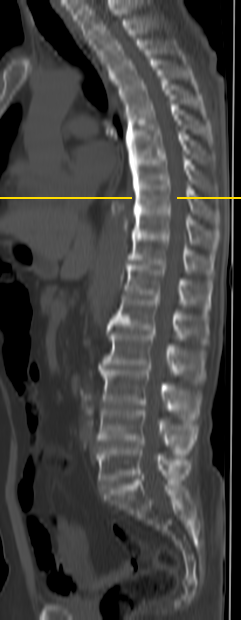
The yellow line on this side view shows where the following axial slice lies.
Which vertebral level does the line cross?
The slice is at T9.
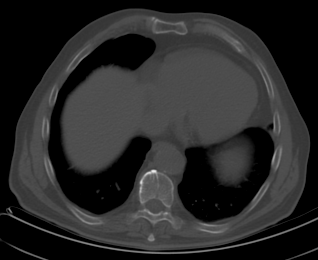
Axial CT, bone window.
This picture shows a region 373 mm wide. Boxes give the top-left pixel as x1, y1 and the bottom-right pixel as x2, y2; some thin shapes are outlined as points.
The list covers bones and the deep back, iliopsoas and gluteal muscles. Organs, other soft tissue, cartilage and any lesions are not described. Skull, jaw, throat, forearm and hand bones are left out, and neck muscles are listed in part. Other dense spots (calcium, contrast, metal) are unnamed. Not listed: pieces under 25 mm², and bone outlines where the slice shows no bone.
| Structure | Location |
|---|---|
| part of T8 | x1=148 y1=235 x2=153 y2=241 |
| T9 | x1=139 y1=170 x2=173 y2=207 and x1=126 y1=209 x2=182 y2=228 |
| left rib 5 | x1=258 y1=65 x2=273 y2=98 |
| left rib 6 | x1=273 y1=113 x2=280 y2=133 |
| left rib 7 | x1=271 y1=147 x2=281 y2=170 |
| left rib 8 | x1=248 y1=183 x2=268 y2=211 |
| left rib 9 | x1=197 y1=223 x2=225 y2=233 |
| right rib 5 | x1=67 y1=50 x2=86 y2=71 |
| right rib 6 | x1=49 y1=86 x2=57 y2=105 |
| right rib 7 | x1=42 y1=117 x2=48 y2=138 |
| right rib 8 | x1=44 y1=158 x2=53 y2=183 |
| right rib 9 | outline 72,207 87,216 99,218 102,223 89,224 84,222 74,214 71,210 |
| sternum | x1=153 y1=19 x2=186 y2=34 |
| left paraspinal muscles | x1=157 y1=223 x2=193 y2=238 |
| right paraspinal muscles | x1=113 y1=220 x2=148 y2=236 |